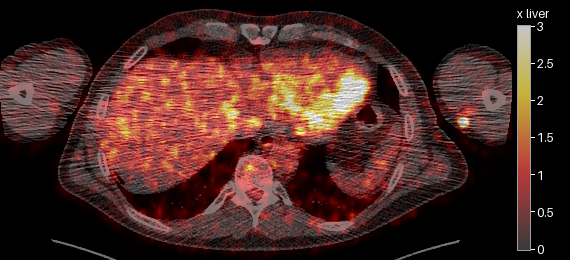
PET/CT with FDG, transverse slice; PET fused with CT.
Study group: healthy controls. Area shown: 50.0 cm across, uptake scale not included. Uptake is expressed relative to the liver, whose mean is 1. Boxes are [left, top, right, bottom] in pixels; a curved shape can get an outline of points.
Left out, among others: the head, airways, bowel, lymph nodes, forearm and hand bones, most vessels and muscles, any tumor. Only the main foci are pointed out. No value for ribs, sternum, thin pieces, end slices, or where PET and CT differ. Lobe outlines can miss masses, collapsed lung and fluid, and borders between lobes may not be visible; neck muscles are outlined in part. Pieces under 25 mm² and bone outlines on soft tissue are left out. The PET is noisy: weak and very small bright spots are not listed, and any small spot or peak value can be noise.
Level of the lung bases and upper abdomen.
[{"structure": "liver", "location": "[104, 60, 243, 191]", "uptake": "mean uptake on this slice 1.1 times the whole liver's mean"}, {"structure": "lower lobe of the left lung", "location": "[288, 147, 380, 220]", "uptake": "about 0.3 x liver"}, {"structure": "lower lobe of the right lung", "location": "outline 235,140 251,140 252,146 238,155 231,174 209,205 192,217 177,220 150,217 136,209 121,191 120,186 133,193 158,193 171,189 191,178", "uptake": "about 0.3 x liver"}, {"structure": "middle lobe of the right lung", "location": "[164, 38, 198, 54]"}, {"structure": "upper lobe of the left lung", "location": "[378, 66, 398, 109]"}, {"structure": "spleen", "location": "outline 391,133 397,138 397,152 380,182 364,191 350,191 339,185 330,164 353,173 363,173 368,161", "uptake": "about 0.7 x liver"}, {"structure": "heart muscle", "location": "[284, 59, 371, 141]", "uptake": "about 1.7 x liver"}, {"structure": "right atrium", "location": "[254, 99, 267, 115]"}, {"structure": "left ventricle", "location": "[301, 68, 364, 123]", "uptake": "about 2.8 x liver"}, {"structure": "right ventricle", "location": "[254, 48, 347, 107]", "uptake": "about 1.3 x liver"}, {"structure": "aorta", "location": "[270, 146, 298, 174]", "uptake": "about 0.9 x liver"}, {"structure": "IVC", "location": "[230, 115, 260, 137]", "uptake": "about 1.1 x liver"}, {"structure": "left paraspinal muscles", "location": "[260, 208, 308, 235]", "uptake": "about 0.3 x liver"}, {"structure": "right paraspinal muscles", "location": "[201, 207, 250, 234]", "uptake": "about 0.2 x liver"}, {"structure": "left humerus", "location": "[482, 88, 505, 110]", "uptake": "about 0.2 x liver"}, {"structure": "right humerus", "location": "[8, 82, 34, 104]", "uptake": "about 0.3 x liver"}, {"structure": "sternum", "location": "[249, 27, 269, 43]"}, {"structure": "vertebrae (parts of two levels)", "location": "[232, 154, 277, 203] and [235, 201, 274, 223]", "uptake": "about 0.9 x liver"}, {"structure": "right ribs", "location": "[126, 47, 146, 66] and [97, 94, 108, 118] and [98, 151, 108, 175] and outline 231,182 234,185 234,191 215,210 204,214 209,205 and outline 127,208 131,208 147,218 154,219 170,229 157,229 141,223 127,212"}, {"structure": "left ribs", "location": "[389, 65, 407, 93] and [405, 114, 413, 140] and [388, 164, 402, 190] and [274, 182, 290, 204] and [318, 222, 351, 230]"}]
Focal uptake in or next to an arm or hand, at [458, 117, 468, 127]: peak above the display maximum of 3 x liver.